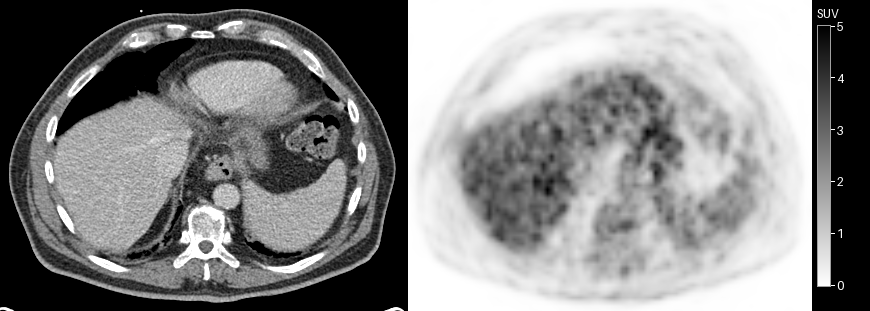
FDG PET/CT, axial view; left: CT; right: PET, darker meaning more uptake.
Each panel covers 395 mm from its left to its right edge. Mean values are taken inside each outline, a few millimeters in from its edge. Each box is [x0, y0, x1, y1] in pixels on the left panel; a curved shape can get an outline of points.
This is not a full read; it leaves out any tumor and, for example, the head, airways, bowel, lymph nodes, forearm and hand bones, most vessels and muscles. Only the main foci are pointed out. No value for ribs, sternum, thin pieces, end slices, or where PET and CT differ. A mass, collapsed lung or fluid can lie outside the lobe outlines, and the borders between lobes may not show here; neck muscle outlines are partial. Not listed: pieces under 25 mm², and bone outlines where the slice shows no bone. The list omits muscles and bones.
Lower chest and upper abdomen.
On this slice:
Liver: [53, 98, 180, 249]; SUVmean 3.0
Left lower lobe: [247, 241, 299, 257]
Right middle lobe: outline 183,39 191,39 191,44 157,73 154,92 138,92 115,101 58,132 58,125 70,102 110,62 124,54 145,54 158,45; SUVmean 0.2, well below the liver
Left upper lobe: [326, 87, 336, 98]
Spleen: [246, 159, 345, 249]; SUVmean 2.1, below the liver
Stomach: [235, 142, 265, 167]
Myocardium: [240, 79, 299, 135]; SUVmean 1.8, below the liver
Right ventricle: [186, 61, 282, 113]; SUVmean 2.3, below the liver
Aorta: [214, 184, 239, 209]; SUVmean 1.8, below the liver
Inferior vena cava: [157, 125, 191, 177]; SUVmean 2.0, below the liver